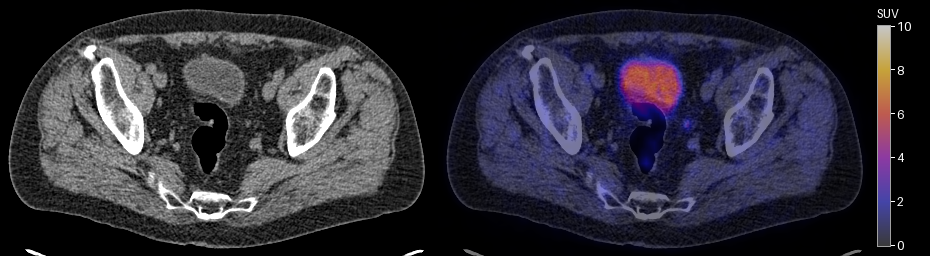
PET/CT with FDG, transverse slice; left: CT; right: fused PET/CT.
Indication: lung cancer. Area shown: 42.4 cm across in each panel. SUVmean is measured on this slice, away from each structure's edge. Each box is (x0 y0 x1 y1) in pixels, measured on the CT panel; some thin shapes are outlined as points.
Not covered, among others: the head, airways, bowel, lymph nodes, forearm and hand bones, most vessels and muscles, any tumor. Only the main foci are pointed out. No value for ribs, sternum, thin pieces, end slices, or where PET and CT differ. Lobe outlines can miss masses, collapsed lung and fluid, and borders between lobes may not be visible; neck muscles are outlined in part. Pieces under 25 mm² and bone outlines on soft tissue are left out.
Pelvis.
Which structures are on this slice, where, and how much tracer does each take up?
Outlined structures:
Bladder: (183 58 244 105); SUV up to 6.8 here
Left external iliac artery: (273 68 285 82)
Right external iliac artery: (146 63 156 73)
Left external iliac vein: (263 80 277 99)
Right external iliac vein: (153 71 166 87)
Left gluteus maximus: (255 163 382 221); mean SUV 0.6
Right gluteus maximus: (44 154 166 218); mean SUV 0.7
Left gluteus medius: (309 80 393 167); mean SUV 0.9
Right gluteus medius: outline 60,75 68,78 69,108 75,119 104,154 119,157 122,164 95,156 67,157 46,144 41,117 44,95 50,83; mean SUV 0.9
Left gluteus minimus: outline 344,72 351,72 360,80 359,104 353,119 333,141 317,148 343,107 341,78; mean SUV 0.7
Right gluteus minimus: outline 75,65 86,69 92,108 108,126 112,141 96,133 76,107 70,76; mean SUV 0.9
Left iliopsoas muscle: outline 335,49 345,52 342,61 333,67 320,68 296,104 280,105 278,88 284,78 310,58; mean SUV 0.7
Right iliopsoas muscle: (100 48 151 107); mean SUV 0.8
Left iliac bone: (286 68 336 156); mean SUV 0.9
Right iliac bone: (92 58 143 153) and (84 46 94 59); mean SUV 1.0
Sacrum: (160 183 256 219); mean SUV 0.5